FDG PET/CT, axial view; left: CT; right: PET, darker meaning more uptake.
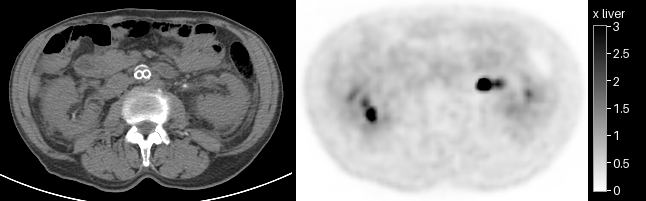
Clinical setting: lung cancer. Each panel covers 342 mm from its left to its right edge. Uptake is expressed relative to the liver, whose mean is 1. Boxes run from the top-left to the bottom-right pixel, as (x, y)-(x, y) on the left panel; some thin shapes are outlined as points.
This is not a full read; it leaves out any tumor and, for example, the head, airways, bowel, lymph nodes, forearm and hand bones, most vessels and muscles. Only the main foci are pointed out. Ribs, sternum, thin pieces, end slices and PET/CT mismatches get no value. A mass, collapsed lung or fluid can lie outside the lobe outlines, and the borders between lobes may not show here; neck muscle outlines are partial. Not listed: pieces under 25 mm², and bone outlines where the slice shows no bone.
The slice passes through the abdomen.
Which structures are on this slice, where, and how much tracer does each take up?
[{"structure": "left kidney", "location": "(198, 72)-(247, 123)", "uptake": "about 1.0 x liver"}, {"structure": "right kidney", "location": "(43, 78)-(98, 137)", "uptake": "about 1.1 x liver"}, {"structure": "liver", "location": "(30, 75)-(39, 96)"}, {"structure": "pancreas", "location": "(100, 49)-(130, 71)", "uptake": "about 0.7 x liver"}, {"structure": "aorta", "location": "(134, 65)-(149, 79)"}, {"structure": "IVC", "location": "(107, 72)-(130, 95)", "uptake": "about 0.8 x liver"}, {"structure": "left paraspinal muscles", "location": "(153, 138)-(206, 176)", "uptake": "about 0.4 x liver"}, {"structure": "right paraspinal muscles", "location": "(84, 142)-(138, 178)", "uptake": "about 0.4 x liver"}, {"structure": "left psoas muscle", "location": "(172, 98)-(186, 126)", "uptake": "about 0.4 x liver"}, {"structure": "right psoas muscle", "location": "(105, 102)-(119, 128)", "uptake": "about 0.5 x liver"}, {"structure": "vertebrae (parts of two levels)", "location": "outline (160, 99) (165, 107) (161, 127) (169, 139) (168, 143) (163, 141) (156, 130) (157, 122) (146, 117) (136, 120) (143, 116) (158, 115) (162, 108) and (125, 127)-(136, 141) and (131, 133)-(160, 165)"}]
On PET there is increased uptake at (67, 100)-(80, 122), in or next to the right kidney (peak above the display maximum of 3 x liver).
Further areas of uptake in the abdomen or pelvis: (180, 78)-(205, 90); peak above the display maximum of 3 x liver.